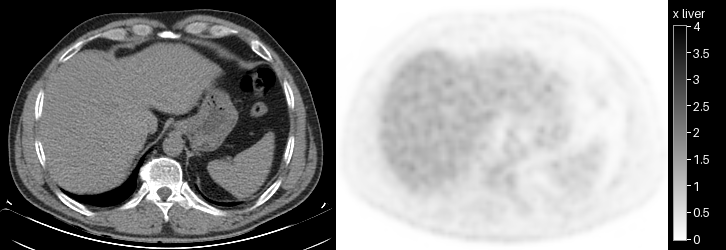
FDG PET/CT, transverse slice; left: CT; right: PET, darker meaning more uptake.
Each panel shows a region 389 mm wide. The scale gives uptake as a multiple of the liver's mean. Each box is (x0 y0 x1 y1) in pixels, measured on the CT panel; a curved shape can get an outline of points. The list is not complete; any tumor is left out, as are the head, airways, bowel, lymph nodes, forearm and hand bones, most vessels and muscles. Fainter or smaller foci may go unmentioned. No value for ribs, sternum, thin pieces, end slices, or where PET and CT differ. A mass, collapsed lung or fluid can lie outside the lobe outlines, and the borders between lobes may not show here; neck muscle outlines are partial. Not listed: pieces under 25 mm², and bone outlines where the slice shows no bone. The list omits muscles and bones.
Lower chest and upper abdomen.
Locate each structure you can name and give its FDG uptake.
| Structure | Location | Uptake |
|---|---|---|
| liver | (41 43 219 192) | mean uptake on this slice 1.0 times the whole liver's mean |
| lower lobe of the left lung | (218 202 236 205) | - |
| lower lobe of the right lung | outline 141,160 135,187 128,196 115,204 93,205 70,195 96,196 113,191 132,176 | - |
| spleen | (207 133 273 197) | about 0.6 x liver |
| stomach with its contents | (175 82 237 150) | about 0.7 x liver |
| aorta | (162 136 183 156) | about 0.7 x liver |
| IVC | (138 125 150 137) | - |